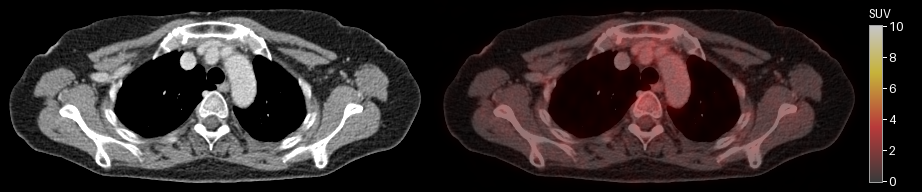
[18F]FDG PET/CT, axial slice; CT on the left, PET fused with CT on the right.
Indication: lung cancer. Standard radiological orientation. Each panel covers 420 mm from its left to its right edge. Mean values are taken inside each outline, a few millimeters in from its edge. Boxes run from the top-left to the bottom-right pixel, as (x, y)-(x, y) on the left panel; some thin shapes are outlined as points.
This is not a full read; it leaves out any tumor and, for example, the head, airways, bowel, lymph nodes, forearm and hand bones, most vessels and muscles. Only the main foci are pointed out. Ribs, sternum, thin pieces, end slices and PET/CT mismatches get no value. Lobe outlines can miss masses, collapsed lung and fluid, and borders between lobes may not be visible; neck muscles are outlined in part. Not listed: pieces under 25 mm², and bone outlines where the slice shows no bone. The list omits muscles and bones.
Chest.
Left upper lobe (234, 56)-(304, 141): SUVmean about 0.5. Right upper lobe (116, 53)-(212, 136): SUVmean about 0.5. Aorta (225, 54)-(255, 105): SUVmean about 1.7.